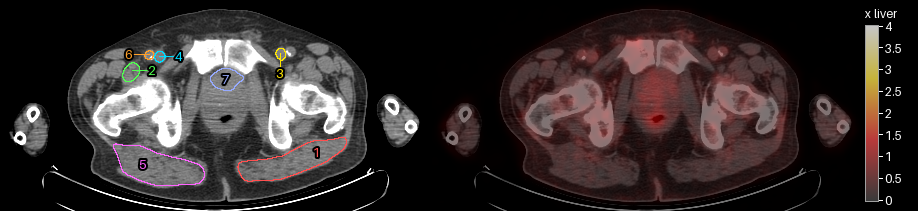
FDG PET/CT, transverse slice; left: CT; right: fused PET/CT.
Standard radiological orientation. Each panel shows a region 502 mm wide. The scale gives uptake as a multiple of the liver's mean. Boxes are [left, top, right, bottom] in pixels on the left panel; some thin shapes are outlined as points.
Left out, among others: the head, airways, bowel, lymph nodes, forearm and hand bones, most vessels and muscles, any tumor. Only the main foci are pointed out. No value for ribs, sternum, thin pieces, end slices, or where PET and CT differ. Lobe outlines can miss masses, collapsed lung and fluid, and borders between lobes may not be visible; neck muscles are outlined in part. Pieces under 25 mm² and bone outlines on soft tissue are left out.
Pelvic level.
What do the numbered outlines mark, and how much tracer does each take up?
1: left gluteus maximus, mean uptake 0.2 times the liver's
2: right iliopsoas, mean uptake 0.3 times the liver's
3: left femoral vein
4: right femoral vein
5: right gluteus maximus, mean uptake 0.3 times the liver's
6: right femoral artery
7: urinary bladder, peak uptake 0.9 times the liver's mean
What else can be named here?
Left femoral artery: [286, 47, 295, 56]
Left iliopsoas: [299, 57, 322, 84]; mean uptake 0.3 times the liver's
Left ischium: [268, 98, 291, 148]; mean uptake 0.4 times the liver's
Left pubic bone: [225, 40, 263, 73]; mean uptake 0.5 times the liver's
Right ischium: [155, 101, 180, 146]; mean uptake 0.5 times the liver's
Right pubic bone: [187, 40, 221, 73]; mean uptake 0.6 times the liver's
Left femur: [281, 80, 345, 132]; mean uptake 0.3 times the liver's
Right femur: [93, 77, 170, 136]; mean uptake 0.3 times the liver's